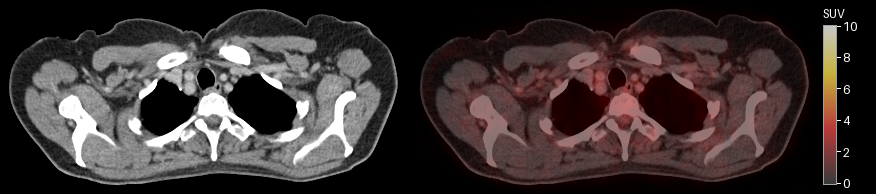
PET/CT with FDG, axial view; left: CT; right: fused PET/CT.
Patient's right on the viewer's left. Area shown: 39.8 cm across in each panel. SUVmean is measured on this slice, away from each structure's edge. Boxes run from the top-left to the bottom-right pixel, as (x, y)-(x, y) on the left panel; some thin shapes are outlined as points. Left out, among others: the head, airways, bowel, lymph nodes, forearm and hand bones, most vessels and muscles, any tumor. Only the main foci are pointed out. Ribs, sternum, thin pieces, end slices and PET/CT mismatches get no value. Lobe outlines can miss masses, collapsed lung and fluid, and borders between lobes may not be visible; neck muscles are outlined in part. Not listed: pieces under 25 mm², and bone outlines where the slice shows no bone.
Lower neck and top of the chest.
Left upper lobe, (230, 76)-(295, 132), SUVmean 0.7. The right upper lobe is at (142, 81)-(196, 134), SUVmean 0.7. The left deep back muscles are at (219, 135)-(247, 157), SUVmean 1.2. Right deep back muscles, (179, 133)-(209, 157), SUVmean 1.0. The left clavicle is at (221, 46)-(250, 63), SUVmean 1.0. Right clavicle (156, 52)-(186, 68): SUVmean 1.0. Left scapula outline (345, 91) (355, 94) (343, 109) (343, 130) (351, 151) (345, 155) (343, 141) (337, 135) (330, 135) (294, 164) (294, 155) (317, 139) (330, 124) (335, 102): SUVmean 0.8. The right scapula is at outline (70, 95) (76, 97) (96, 121) (98, 134) (87, 135) (81, 145) (83, 165) (76, 161) (72, 141) (76, 122) (59, 111) (60, 102), SUVmean 1.0. Vertebrae (parts of two levels), (199, 93)-(227, 114) and (220, 118)-(247, 140) and (196, 119)-(205, 126) and (196, 124)-(219, 160) and (180, 130)-(193, 140), SUVmean 1.9. Right ribs at (139, 81)-(156, 98) and outline (196, 114) (195, 119) (183, 128) (178, 137) (171, 138) (161, 144) (148, 143) (160, 136) (167, 135) (188, 122) and (130, 119)-(139, 134). Left ribs at (262, 75)-(281, 89) and (296, 102)-(307, 118) and (228, 111)-(254, 134) and (276, 128)-(301, 140).